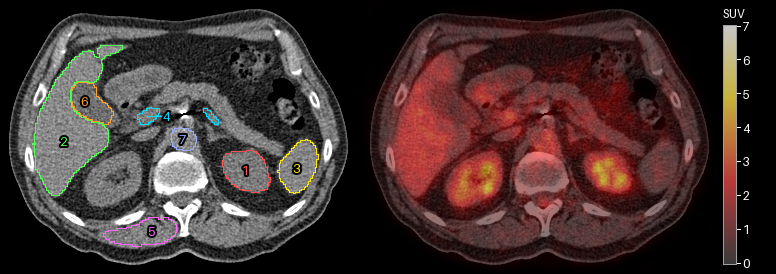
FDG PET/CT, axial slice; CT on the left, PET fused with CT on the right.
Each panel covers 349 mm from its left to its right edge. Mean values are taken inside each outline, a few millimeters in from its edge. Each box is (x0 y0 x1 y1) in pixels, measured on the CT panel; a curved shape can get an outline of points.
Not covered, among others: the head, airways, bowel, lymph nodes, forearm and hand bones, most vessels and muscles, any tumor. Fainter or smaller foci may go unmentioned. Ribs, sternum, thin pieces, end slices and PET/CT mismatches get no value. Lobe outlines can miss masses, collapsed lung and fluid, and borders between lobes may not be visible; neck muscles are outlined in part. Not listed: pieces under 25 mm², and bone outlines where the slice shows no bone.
Abdominal level.
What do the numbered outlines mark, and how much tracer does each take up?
1: left kidney, mean SUV 3.4, above the liver
2: liver, mean SUV 2.2
3: spleen
4: portal or splenic vein, mean SUV 2.8, above the liver
5: right paraspinal muscles, mean SUV 0.7
6: gallbladder, mean SUV 1.2, below the liver
7: aorta, mean SUV 2.2, similar to the liver
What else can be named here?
Left adrenal: (206 125 228 141)
Right kidney: (85 151 141 206); mean SUV 3.0, above the liver
Pancreas: outline 171,82 215,85 219,95 227,99 236,118 251,130 278,142 282,145 282,152 276,155 229,133 220,126 216,113 205,99 185,95 152,107 154,96; mean SUV 1.2, below the liver
Stomach with its contents: (111 65 170 96); mean SUV 1.2, below the liver
IVC: (132 127 159 141)
Left paraspinal muscles: (191 210 265 244); mean SUV 0.6
Vertebrae (parts of two levels): (159 153 193 162) and (156 179 207 192) and (194 199 201 207) and (163 202 171 212) and (168 204 196 235)
Right ribs: (34 83 45 104) and (25 145 33 170) and (63 211 84 224) and (114 211 142 224)
Left ribs: (309 91 318 106) and (325 139 330 159) and (285 200 304 215) and (221 203 248 215)
On PET there is increased uptake at (233 162 246 184) and (256 175 262 183), in or next to the left kidney (brightest of these: SUV up to 5.1 here). On PET there is increased uptake at (122 165 130 174) and (122 182 130 192), in or next to the right kidney (highest among them: SUV up to 5.4 here).